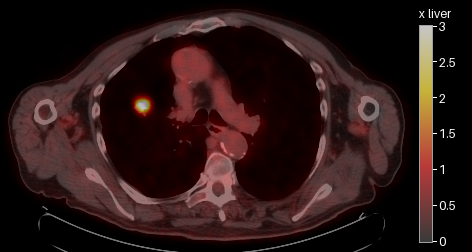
18F-FDG PET/CT, axial view; fused image.
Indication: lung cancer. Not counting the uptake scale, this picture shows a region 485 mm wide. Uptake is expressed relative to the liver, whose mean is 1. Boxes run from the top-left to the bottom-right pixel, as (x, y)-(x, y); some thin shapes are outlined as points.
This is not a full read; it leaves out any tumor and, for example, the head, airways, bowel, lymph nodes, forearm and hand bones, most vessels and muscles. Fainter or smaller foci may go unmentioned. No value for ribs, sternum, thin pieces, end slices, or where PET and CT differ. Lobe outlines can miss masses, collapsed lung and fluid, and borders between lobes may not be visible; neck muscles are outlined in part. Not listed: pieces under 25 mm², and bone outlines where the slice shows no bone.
Thoracic level.
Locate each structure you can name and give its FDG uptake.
[{"structure": "lower lobe of the left lung", "location": "(235, 134)-(314, 198)", "uptake": "about 0.2 x liver"}, {"structure": "lower lobe of the right lung", "location": "(106, 126)-(208, 197)", "uptake": "about 0.2 x liver"}, {"structure": "upper lobe of the left lung", "location": "(197, 27)-(319, 154)", "uptake": "about 0.1 x liver"}, {"structure": "upper lobe of the right lung", "location": "(101, 36)-(197, 145)", "uptake": "about 0.1 x liver"}, {"structure": "aorta", "location": "(171, 48)-(209, 82) and (221, 130)-(247, 157)", "uptake": "about 0.6 x liver"}, {"structure": "pulmonary artery", "location": "(215, 88)-(256, 131)", "uptake": "about 0.7 x liver"}, {"structure": "left paraspinal muscles", "location": "(225, 202)-(252, 219)", "uptake": "about 0.3 x liver"}, {"structure": "right paraspinal muscles", "location": "(177, 202)-(215, 219)", "uptake": "about 0.3 x liver"}, {"structure": "left humerus", "location": "(358, 96)-(378, 120)", "uptake": "about 0.1 x liver"}, {"structure": "right humerus", "location": "(35, 99)-(56, 124)", "uptake": "about 0.3 x liver"}, {"structure": "left scapula", "location": "outline (325, 183) (330, 186) (329, 192) (324, 197) (315, 200) (297, 219) (294, 219) (293, 217) (304, 209) (319, 188)"}, {"structure": "right scapula", "location": "outline (87, 168) (92, 168) (96, 171) (119, 205) (131, 214) (132, 218) (117, 207) (104, 186) (87, 176)"}, {"structure": "sternum", "location": "(182, 17)-(224, 33)"}, {"structure": "vertebrae (parts of two levels)", "location": "(205, 153)-(231, 175) and (187, 171)-(234, 206) and (219, 211)-(224, 219)"}, {"structure": "right ribs", "location": "(109, 62)-(124, 78) and (94, 85)-(103, 96) and (92, 104)-(99, 118) and (97, 134)-(106, 160) and (178, 174)-(205, 199) and outline (121, 181) (138, 194) (155, 199) (158, 203) (142, 203) (136, 201) (123, 188)"}, {"structure": "left ribs", "location": "(284, 40)-(301, 55) and (311, 62)-(321, 73) and (316, 80)-(324, 90) and (320, 101)-(326, 119) and (312, 136)-(324, 172) and (233, 175)-(236, 184)"}]
Focal uptake in the right lung field, in or next to the upper lobe of the right lung, at (135, 98)-(150, 113): peak above the display maximum of 3 x liver.